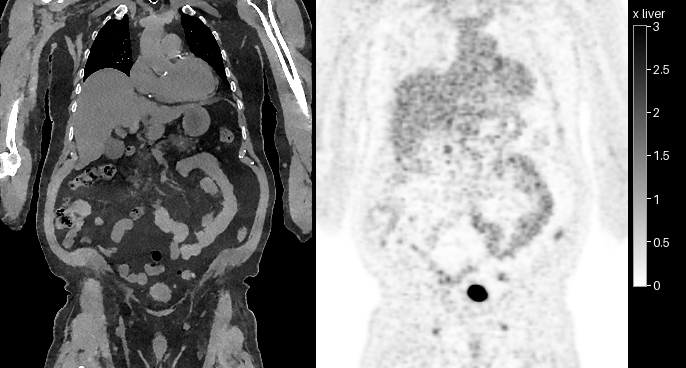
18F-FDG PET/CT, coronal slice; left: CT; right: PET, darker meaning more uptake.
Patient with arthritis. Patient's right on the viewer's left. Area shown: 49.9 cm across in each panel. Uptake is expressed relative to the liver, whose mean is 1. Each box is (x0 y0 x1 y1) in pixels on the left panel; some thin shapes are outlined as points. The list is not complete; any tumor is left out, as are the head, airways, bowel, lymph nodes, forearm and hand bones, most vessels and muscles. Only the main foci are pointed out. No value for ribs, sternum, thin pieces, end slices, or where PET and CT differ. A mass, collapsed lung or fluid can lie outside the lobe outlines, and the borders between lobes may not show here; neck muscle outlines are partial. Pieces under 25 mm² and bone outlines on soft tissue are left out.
The plane lies in the middle of the trunk.
On this slice:
- Urinary bladder: (149 283 170 301); peak above 3 times the liver's mean, the top of the scale
- Gallbladder: (105 150 120 158)
- Liver: (75 68 190 169); here 1.0 times the whole liver's mean
- Right middle lobe: (83 48 131 77); mean uptake 0.3 times the liver's
- Left upper lobe: outline 182,13 197,16 211,31 220,49 224,73 228,83 224,82 207,60 199,57 191,50 185,37 182,18 180,17; mean uptake 0.2 times the liver's
- Right upper lobe: (91 13 130 50); mean uptake 0.2 times the liver's
- Pancreas: (155 133 197 150) and (138 151 151 168) and (143 178 150 189) and (135 176 139 184); mean uptake 0.5 times the liver's
- Stomach: (182 104 209 135); mean uptake 0.6 times the liver's
- Myocardium: outline 180,56 196,56 209,66 213,77 217,81 215,90 210,97 203,100 180,100 175,99 169,93 165,79 166,75 170,75 168,77 172,79 176,88 182,94 188,96 204,94 210,87 210,79 206,71 199,63 193,60 188,60 176,70 173,70 171,65; mean uptake 0.9 times the liver's
- Right atrium: (129 56 156 94); mean uptake 1.0 times the liver's
- Left ventricle: (167 61 209 95); mean uptake 0.9 times the liver's
- Right ventricle: (152 76 174 100); mean uptake 0.9 times the liver's
- Aorta: (140 21 165 70); mean uptake 1.0 times the liver's
- Portal and splenic vein: (151 148 164 157)
- Main pulmonary artery: (162 34 178 57); mean uptake 1.0 times the liver's
- Right femur: (77 364 85 367)
- Left humerus: outline 248,0 270,0 271,12 277,29 280,31 289,51 304,91 310,114 311,128 286,77 277,50 264,27 261,15 255,5; mean uptake 0.2 times the liver's
- Right humerus: (5 103 18 167); mean uptake 0.1 times the liver's
- Right ribs: (115 5 126 19) and (102 16 109 23) and (92 31 96 39) and (85 49 88 58) and (80 69 83 78) and (76 84 79 93) and (72 101 75 112) and (69 128 72 139)
- Left ribs: (182 5 194 14) and (199 16 204 23) and (212 31 217 39) and (221 50 225 59) and (225 68 229 77) and (230 83 234 90) and (237 100 241 108) and (242 126 245 138)